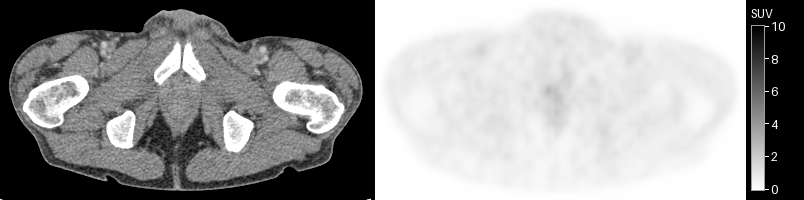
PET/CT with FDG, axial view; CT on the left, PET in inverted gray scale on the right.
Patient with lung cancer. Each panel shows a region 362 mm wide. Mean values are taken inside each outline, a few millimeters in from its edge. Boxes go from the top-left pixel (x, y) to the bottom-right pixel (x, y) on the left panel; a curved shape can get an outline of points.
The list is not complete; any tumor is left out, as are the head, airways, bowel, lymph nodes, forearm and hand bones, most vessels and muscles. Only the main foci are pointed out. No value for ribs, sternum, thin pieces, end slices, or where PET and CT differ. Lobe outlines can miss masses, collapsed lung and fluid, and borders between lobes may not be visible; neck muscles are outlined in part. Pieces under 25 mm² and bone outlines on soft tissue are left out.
Pelvis.
Outlined structures:
Left gluteus maximus: (190, 133) to (317, 179); SUVmean 0.6
Right gluteus maximus: (47, 133) to (161, 176); SUVmean 0.6
Left iliopsoas: (271, 51) to (304, 76); SUVmean 0.8
Right iliopsoas: (67, 48) to (96, 70); SUVmean 0.8
Left ischium: (224, 111) to (252, 152); SUVmean 1.0
Left pubic body: (182, 42) to (204, 84); SUVmean 1.3
Right ischium: (107, 111) to (135, 147); SUVmean 1.0
Right pubic bone: (154, 42) to (180, 84); SUVmean 1.2
Left femur: (273, 81) to (343, 132); SUVmean 0.5
Right femur: (23, 75) to (88, 127); SUVmean 0.5